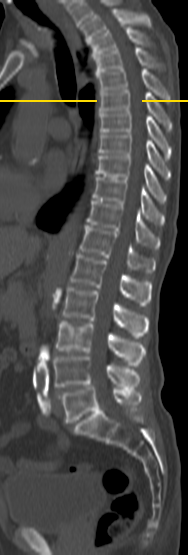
Sagittal CT along the spine; the yellow line, broken over the vertebra, marks the level of the next picture.
The line runs through the body of T6.
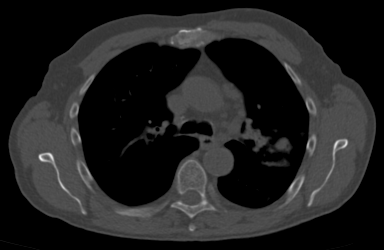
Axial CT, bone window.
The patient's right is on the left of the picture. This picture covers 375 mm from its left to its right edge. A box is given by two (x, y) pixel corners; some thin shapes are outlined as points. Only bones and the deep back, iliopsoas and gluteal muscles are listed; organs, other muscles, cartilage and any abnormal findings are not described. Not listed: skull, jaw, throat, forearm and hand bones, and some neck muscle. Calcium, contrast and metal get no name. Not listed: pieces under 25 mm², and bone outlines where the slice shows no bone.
Structures:
- Part of T5: (189, 223)-(195, 230)
- T6 vertebra: (171, 160)-(218, 216)
- Left 3rd rib: (285, 63)-(300, 84)
- Left 4th rib: (305, 99)-(315, 114)
- Left 5th rib: (307, 135)-(315, 156)
- Left 6th rib: (279, 176)-(303, 207) and (209, 185)-(214, 197)
- Right 3rd rib: (79, 75)-(93, 94)
- Right 4th rib: (70, 103)-(78, 118)
- Right 5th rib: (71, 128)-(80, 145)
- Right 6th rib: (78, 162)-(93, 191)
- Right 7th rib: (119, 208)-(150, 215)
- Sternum: (173, 28)-(207, 48)
- Left scapula: outline (340, 138) (346, 139) (347, 144) (335, 153) (331, 173) (308, 205) (311, 193) (324, 181) (332, 165) (333, 144)
- Right scapula: outline (44, 152) (50, 152) (53, 155) (63, 185) (79, 199) (85, 213) (82, 212) (78, 202) (61, 187) (54, 167) (49, 162) (39, 159) (39, 154)
- Left deep back muscles: (198, 212)-(230, 228)
- Right deep back muscles: (151, 211)-(184, 228)